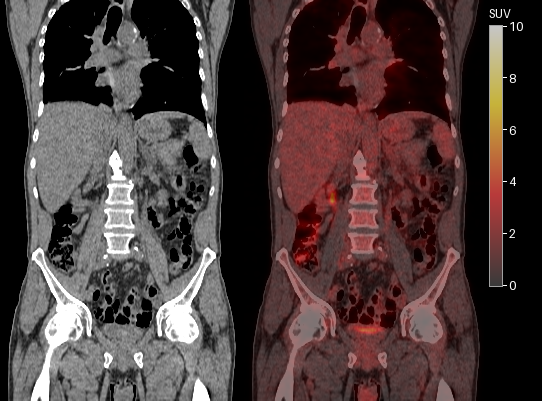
18F-FDG PET/CT, coronal reformat; left: CT; right: fused PET/CT.
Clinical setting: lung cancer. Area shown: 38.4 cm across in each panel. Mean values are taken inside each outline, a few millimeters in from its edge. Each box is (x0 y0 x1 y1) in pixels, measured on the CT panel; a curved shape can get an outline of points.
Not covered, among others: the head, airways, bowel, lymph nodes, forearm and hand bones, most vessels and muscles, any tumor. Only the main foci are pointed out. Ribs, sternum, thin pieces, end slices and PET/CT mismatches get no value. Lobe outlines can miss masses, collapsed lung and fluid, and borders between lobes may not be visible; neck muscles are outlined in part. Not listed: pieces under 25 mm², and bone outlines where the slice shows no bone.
The plane lies in the middle of the trunk.
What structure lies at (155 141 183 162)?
Pancreas, mean SUV 1.4, below the liver.
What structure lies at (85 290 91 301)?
Right external iliac vein.
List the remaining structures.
Left iliac bone and acetabulum: outline 206,247 213,251 214,258 204,268 201,282 190,300 190,312 188,314 181,314 180,312 173,314 167,321 162,322 160,334 158,334 156,313 159,307 176,298 191,282 191,279 200,269 203,251; mean SUV 1.2
Right ischiopubic ramus: (104 352 111 366)
Left gluteus medius: (208 270 223 314); mean SUV 0.8
Lower lobe of the right lung: (43 75 110 104); mean SUV 0.5, well below the liver
Right ribs: (60 0 68 3) and (48 9 54 18) and (41 26 45 33) and (39 39 43 46) and (39 52 43 63) and (39 73 43 85) and (38 103 42 117) and (34 129 37 141) and (31 157 34 168) and (34 187 36 198)
Right femur: outline 60,311 75,313 80,319 81,331 76,340 61,342 50,354 48,364 48,400 31,400 32,392 42,370 46,350 48,349 45,328 51,317; mean SUV 0.6
Pulmonary artery: (89 39 119 65) and (128 43 141 57); mean SUV 1.6, below the liver
Left iliopsoas muscle: outline 140,221 143,221 147,233 155,238 163,253 169,281 188,272 200,260 197,273 193,275 188,284 177,295 168,301 162,299 158,283 151,269 146,244 140,235 and (186 349 195 366); mean SUV 0.7
Left ischiopubic ramus: (133 350 141 366)
Aorta: (118 116 134 173) and (117 26 135 42); mean SUV 1.7, similar to the liver
Right iliac bone and acetabulum: outline 38,247 42,249 47,269 61,285 61,288 87,307 91,317 90,334 87,334 84,324 79,323 74,316 57,314 56,307 58,302 49,288 48,281 40,266 32,259 32,253; mean SUV 1.3
Left femur: (165 313 197 344) and (192 377 208 400); mean SUV 0.6
Right iliac vein: (98 242 106 254)
Right iliac artery: (95 255 108 269) and (88 287 91 289)
Middle lobe of the right lung: (43 56 92 98); mean SUV 0.5, well below the liver
Left adrenal: (139 141 153 160)
Left external iliac artery: (158 292 161 299)
Vertebrae (parts of five levels): (111 152 118 158) and (109 159 124 179) and (106 184 132 203) and (105 208 133 228) and (104 232 132 252); mean SUV 2.2
Right iliopsoas muscle: outline 95,210 98,210 101,215 99,241 91,271 85,281 84,295 82,299 76,299 60,284 48,266 50,264 69,277 75,273 82,240 and (51 352 58 364); mean SUV 0.7
Upper lobe of the right lung: (44 0 108 61); mean SUV 0.4, well below the liver
Left gluteus minimus: (197 272 211 319); mean SUV 0.8
Right kidney: (71 189 82 209)
IVC: (92 131 110 173) and (96 103 111 121); mean SUV 1.8, similar to the liver
Left iliac artery: (131 245 143 259); mean SUV 1.7, similar to the liver
Left ribs: (182 0 188 8) and (193 19 199 25) and (196 32 201 38) and (198 49 202 57) and (199 69 204 80) and (202 96 206 110) and (207 124 211 136) and (211 156 214 166) and (209 187 213 194)
Liver: (36 103 115 213); mean SUV 1.9
Stomach with its contents: (136 114 172 140); mean SUV 2.0, similar to the liver
Upper lobe of the left lung: (140 13 201 106); mean SUV 0.6, well below the liver
Left external iliac vein: (154 298 160 306)
Spleen: (189 118 207 158) and (152 112 181 117); mean SUV 2.0, similar to the liver
Lower lobe of the left lung: outline 142,77 149,81 149,85 153,90 163,96 166,94 169,96 172,94 184,94 192,97 202,109 205,125 190,113 177,110 150,111 135,119 132,109 140,99 144,98; mean SUV 0.6, well below the liver
Right gluteus minimus: (37 268 49 318); mean SUV 0.8
Right gluteus medius: (20 274 36 319); mean SUV 0.7
Portal or splenic vein: (151 144 159 147)
Bladder: (103 326 141 336); SUV up to 4.8 here
Left atrium: (102 67 135 96); mean SUV 1.5, below the liver
On PET there is increased uptake at (114 328 131 331), in or next to the bladder (SUV up to 4.8 here). On PET there is increased uptake at (85 193 90 203), in or next to the right kidney (SUV up to 5.7 here).
Focal uptake in the chest, left of the midline, next to the upper lobe of the left lung, at (145 62 149 65): SUV up to 2.7 here.